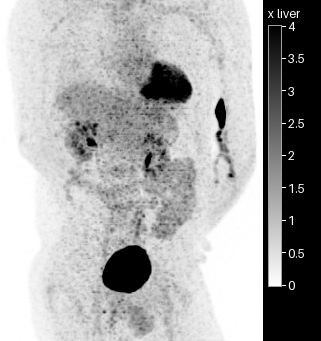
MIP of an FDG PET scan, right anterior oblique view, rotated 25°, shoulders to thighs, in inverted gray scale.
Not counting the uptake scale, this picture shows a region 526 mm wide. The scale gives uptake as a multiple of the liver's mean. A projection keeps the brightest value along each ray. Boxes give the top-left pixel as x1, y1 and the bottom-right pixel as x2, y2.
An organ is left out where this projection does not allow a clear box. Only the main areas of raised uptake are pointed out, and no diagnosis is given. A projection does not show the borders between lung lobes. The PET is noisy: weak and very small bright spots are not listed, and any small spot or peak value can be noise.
[{"structure": "heart", "location": "x1=114 y1=56 x2=194 y2=114", "uptake": "peak above 4 times the liver's mean, the top of the scale"}, {"structure": "right kidney", "location": "x1=62 y1=117 x2=105 y2=173", "uptake": "peak above 4 times the liver's mean, the top of the scale"}, {"structure": "left kidney", "location": "x1=137 y1=126 x2=173 y2=189", "uptake": "peak above 4 times the liver's mean, the top of the scale"}, {"structure": "urinary bladder", "location": "x1=100 y1=251 x2=153 y2=294", "uptake": "peak above 4 times the liver's mean, the top of the scale"}]
Increased uptake in or next to an arm or hand covers x1=214 y1=97 x2=230 y2=152 (peak above 4 times the liver's mean, the top of the scale). There is a focus of increased uptake in or next to an arm or hand (peak above 4 times the liver's mean, the top of the scale), at x1=226 y1=167 x2=235 y2=178. Focal uptake in the lower neck, right of the midline, at x1=118 y1=0 x2=131 y2=11: peak uptake 2.2 times the liver's mean.
There is also increased uptake at x1=113 y1=244 x2=149 y2=256 and x1=134 y1=217 x2=141 y2=237 on this projection (highest among them: peak above 4 times the liver's mean, the top of the scale).